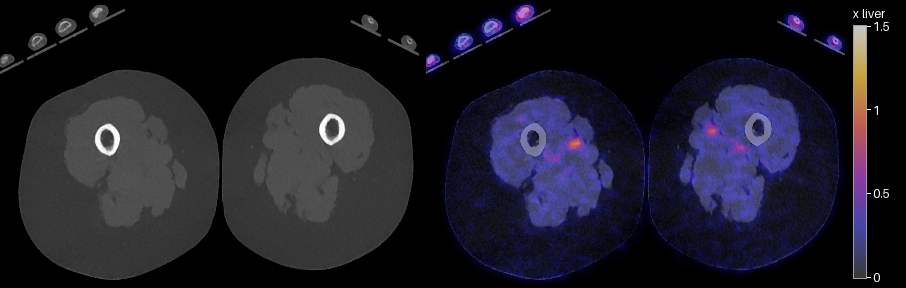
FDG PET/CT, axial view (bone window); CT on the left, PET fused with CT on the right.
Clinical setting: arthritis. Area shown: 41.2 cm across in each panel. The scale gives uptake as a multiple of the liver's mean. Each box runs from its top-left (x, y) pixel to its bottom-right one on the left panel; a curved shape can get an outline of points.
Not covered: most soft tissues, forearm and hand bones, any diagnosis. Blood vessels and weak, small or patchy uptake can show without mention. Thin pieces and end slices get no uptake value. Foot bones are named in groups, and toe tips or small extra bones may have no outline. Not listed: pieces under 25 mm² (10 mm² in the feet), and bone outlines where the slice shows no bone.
Thighs.
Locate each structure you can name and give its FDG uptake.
Left femur, (319, 112) to (345, 145), mean uptake 0.1 times the liver's. Right femur (95, 121) to (120, 156): mean uptake 0.1 times the liver's.